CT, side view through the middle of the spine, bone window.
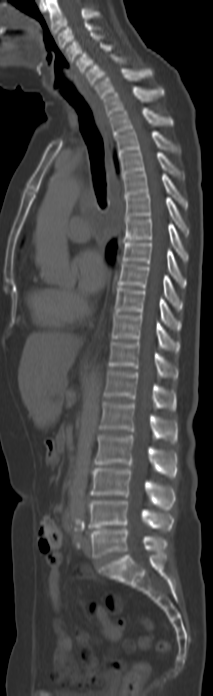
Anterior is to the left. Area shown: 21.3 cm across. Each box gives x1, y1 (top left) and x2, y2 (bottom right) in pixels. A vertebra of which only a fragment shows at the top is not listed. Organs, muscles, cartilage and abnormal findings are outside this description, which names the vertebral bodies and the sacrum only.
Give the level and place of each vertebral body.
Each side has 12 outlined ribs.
Numbering runs down from C1 and counts 12 vertebrae as thoracic, with or without ribs. That leaves six lumbar vertebrae above the sacrum. Other ways of numbering can give other names.
Vertebral levels from the top down:
C2: x1=45 y1=0 x2=66 y2=32 (cut by the top edge)
C3: x1=59 y1=29 x2=71 y2=43
C4: x1=65 y1=44 x2=78 y2=57
C5: x1=77 y1=56 x2=89 y2=69
C6: x1=88 y1=68 x2=100 y2=80
C7: x1=96 y1=81 x2=111 y2=95
T1: x1=105 y1=96 x2=122 y2=111
T2: x1=111 y1=114 x2=130 y2=131
T3: x1=117 y1=134 x2=137 y2=151
T4: x1=120 y1=153 x2=142 y2=170
T5: x1=124 y1=175 x2=147 y2=194
T6: x1=126 y1=198 x2=149 y2=215
T7: x1=126 y1=222 x2=150 y2=239
T8: x1=124 y1=243 x2=150 y2=260
T9: x1=120 y1=264 x2=148 y2=285
T10: x1=115 y1=291 x2=143 y2=311
T11: x1=112 y1=315 x2=140 y2=337
T12: x1=109 y1=342 x2=137 y2=365
L1: x1=105 y1=372 x2=137 y2=395
L2: x1=101 y1=403 x2=133 y2=428
L3: x1=96 y1=435 x2=133 y2=464
L4: x1=93 y1=468 x2=130 y2=494
L5: x1=90 y1=501 x2=127 y2=527
L6: x1=92 y1=531 x2=126 y2=556
Sacrum and coccyx: x1=98 y1=555 x2=187 y2=674